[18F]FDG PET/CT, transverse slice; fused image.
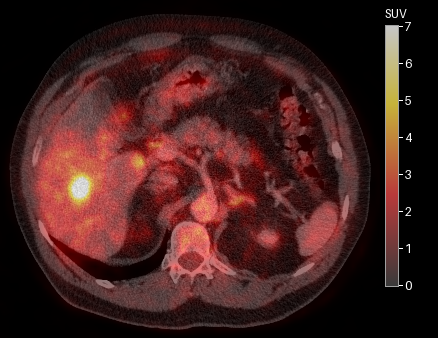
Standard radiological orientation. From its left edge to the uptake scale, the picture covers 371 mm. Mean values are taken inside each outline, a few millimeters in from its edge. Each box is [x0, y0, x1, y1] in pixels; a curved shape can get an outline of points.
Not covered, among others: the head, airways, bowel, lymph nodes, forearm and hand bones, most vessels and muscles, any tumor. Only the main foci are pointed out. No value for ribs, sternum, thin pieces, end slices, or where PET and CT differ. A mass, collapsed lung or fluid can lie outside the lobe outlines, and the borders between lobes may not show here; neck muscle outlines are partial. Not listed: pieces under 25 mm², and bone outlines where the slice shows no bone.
Level of the lung bases and upper abdomen.
| Structure | Location | Uptake |
|---|---|---|
| left adrenal gland | [224, 185, 252, 206] | - |
| right adrenal gland | [145, 184, 158, 193] | - |
| gallbladder | [94, 83, 124, 129] | - |
| left kidney | [257, 230, 276, 246] | SUVmean 1.9 |
| liver | [37, 90, 146, 260] | SUVmean 2.1 away from the focus |
| right lower lobe | outline 57,242 111,268 146,261 165,242 166,250 161,261 146,273 107,280 79,266 57,246 | - |
| pancreas | [159, 117, 252, 166] and [280, 199, 296, 218] | SUVmean 1.5 |
| spleen | [296, 205, 336, 255] | SUVmean 1.8 |
| stomach | [147, 60, 227, 121] | SUVmean 1.6 |
| aorta | [190, 196, 216, 221] | SUVmean 2.8 |
| inferior vena cava | [150, 171, 176, 187] | SUVmean 1.8 |
| portal and splenic vein | [156, 145, 179, 159] and [267, 187, 281, 199] | SUVmean 2.2 |
| left deep back muscles | [197, 276, 267, 306] | SUVmean 0.7 |
| right deep back muscles | [117, 276, 187, 307] | SUVmean 0.7 |
| vertebra | [170, 222, 212, 283] | SUVmean 2.5 |
| right ribs | [33, 140, 41, 164] and [39, 220, 52, 244] and [162, 255, 170, 267] and [96, 279, 113, 287] | - |
| left ribs | [333, 142, 341, 156] and [342, 196, 347, 219] and [212, 257, 235, 273] and [294, 264, 313, 275] | - |
Focal uptake in the liver, at [68, 173, 92, 203]: peak above SUV 7, the top of the scale.